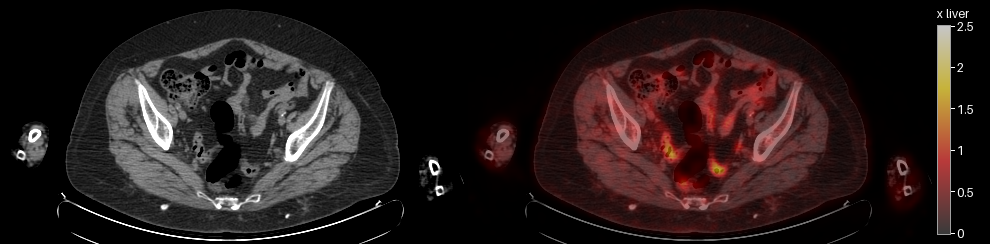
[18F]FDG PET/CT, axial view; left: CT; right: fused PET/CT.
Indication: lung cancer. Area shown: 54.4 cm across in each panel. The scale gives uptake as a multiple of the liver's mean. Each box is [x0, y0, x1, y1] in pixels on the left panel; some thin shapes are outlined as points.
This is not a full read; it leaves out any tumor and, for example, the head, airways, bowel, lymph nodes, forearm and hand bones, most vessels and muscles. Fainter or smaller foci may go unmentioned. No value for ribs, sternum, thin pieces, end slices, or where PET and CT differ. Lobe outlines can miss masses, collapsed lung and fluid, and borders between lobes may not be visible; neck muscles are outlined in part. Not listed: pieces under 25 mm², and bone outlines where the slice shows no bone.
Pelvic level.
Structures:
- Left external iliac artery: [279, 110, 285, 115]
- Right external iliac artery: [176, 105, 180, 110]
- Left external iliac vein: [278, 116, 284, 124]
- Right external iliac vein: [179, 111, 186, 119]
- Left gluteus maximus: [263, 156, 346, 205]; mean uptake 0.2 times the liver's
- Right gluteus maximus: outline 112,141 130,146 146,160 174,174 193,191 202,204 188,205 141,187 113,158 110,152; mean uptake 0.4 times the liver's
- Left gluteus medius: outline 345,100 351,104 357,116 358,130 354,146 349,150 327,153 302,163 304,157 339,125; mean uptake 0.3 times the liver's
- Right gluteus medius: [109, 86, 138, 142] and [148, 151, 155, 156]; mean uptake 0.4 times the liver's
- Left gluteus minimus: outline 333,92 341,96 337,119 324,136 307,147 326,119 329,98; mean uptake 0.2 times the liver's
- Right gluteus minimus: outline 128,83 135,89 140,114 153,142 141,133 129,112; mean uptake 0.5 times the liver's
- Left iliopsoas: outline 320,93 322,95 311,117 301,127 291,131 285,122 287,116 292,112 300,114 307,110; mean uptake 0.3 times the liver's
- Right iliopsoas: outline 144,82 176,110 177,115 173,123 170,123 154,106; mean uptake 0.4 times the liver's
- Left ilium: outline 328,82 332,84 332,88 320,129 296,159 285,160 287,140 314,116; mean uptake 0.5 times the liver's
- Right ilium: outline 136,80 171,127 171,140 167,149 155,141 146,124; mean uptake 0.6 times the liver's
- Sacrum: outline 198,192 201,192 211,200 216,198 236,198 239,201 239,206 237,209 233,209 229,205 221,204 218,208 207,198 198,196 and [245, 195, 259, 202]